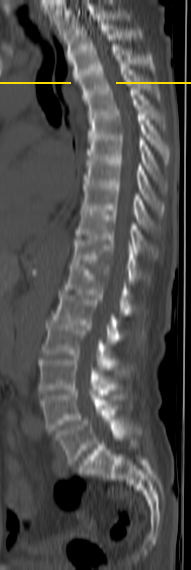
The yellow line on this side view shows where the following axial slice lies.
Level: T4.
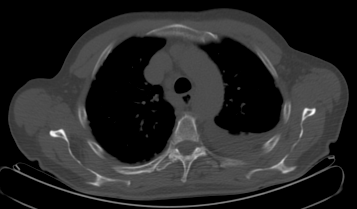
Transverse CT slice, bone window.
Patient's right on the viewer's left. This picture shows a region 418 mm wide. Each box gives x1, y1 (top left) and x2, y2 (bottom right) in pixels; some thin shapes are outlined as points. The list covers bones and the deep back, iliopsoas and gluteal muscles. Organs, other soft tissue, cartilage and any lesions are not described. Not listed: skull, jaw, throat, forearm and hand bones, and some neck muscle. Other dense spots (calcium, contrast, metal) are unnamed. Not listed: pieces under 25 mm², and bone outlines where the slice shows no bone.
On this slice:
T4 vertebra: x1=174 y1=115 x2=198 y2=143 and outline 201,150 205,153 199,155 191,162 185,180 182,181 184,168 178,156 188,156
Part of T5: x1=156 y1=149 x2=180 y2=170 and x1=192 y1=147 x2=200 y2=153
Left 2nd rib: x1=256 y1=49 x2=277 y2=78
Left 3rd rib: x1=283 y1=102 x2=290 y2=121
Left 4th rib: x1=263 y1=135 x2=278 y2=152
Left 5th rib: outline 199,139 205,144 207,149 221,158 240,160 242,163 221,165 218,159 202,148
Right 2nd rib: x1=92 y1=44 x2=112 y2=76
Right 3rd rib: x1=78 y1=107 x2=86 y2=126
Right 4th rib: x1=88 y1=141 x2=102 y2=157
Right 5th rib: outline 171,142 172,146 167,155 151,171 139,173 117,171 117,167 135,167 157,159 165,153
Sternum: x1=153 y1=23 x2=204 y2=40
Left scapula: outline 306,107 314,108 315,111 302,122 301,137 285,160 288,166 294,168 288,172 278,169 262,170 248,178 251,170 277,163 291,148 300,134 301,115
Right scapula: outline 56,129 64,130 69,148 82,163 103,176 113,179 129,180 129,183 127,184 121,181 106,181 99,185 90,183 94,180 94,175 75,161 69,152 66,141 60,137 50,135 50,131
Left deep back muscles: x1=191 y1=160 x2=218 y2=179
Right deep back muscles: x1=157 y1=163 x2=181 y2=181